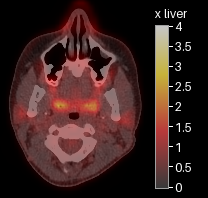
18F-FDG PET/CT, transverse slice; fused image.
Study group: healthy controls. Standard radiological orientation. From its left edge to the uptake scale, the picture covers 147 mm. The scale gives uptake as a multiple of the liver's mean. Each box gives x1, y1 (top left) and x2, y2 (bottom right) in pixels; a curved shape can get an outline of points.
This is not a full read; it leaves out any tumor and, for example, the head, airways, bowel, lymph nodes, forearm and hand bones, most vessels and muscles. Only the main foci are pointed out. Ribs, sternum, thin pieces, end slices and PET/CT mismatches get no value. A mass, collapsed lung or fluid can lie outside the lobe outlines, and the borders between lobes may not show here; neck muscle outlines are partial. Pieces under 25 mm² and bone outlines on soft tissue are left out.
Level of the upper cervical spine.
Structures:
- Cervical vertebra: x1=45 y1=124 x2=96 y2=162; mean uptake 0.7 times the liver's
There is a focus of increased uptake at the level of the upper neck, near the midline, in front of the spine (peak uptake 2.5 times the liver's mean), at x1=53 y1=99 x2=98 y2=111.